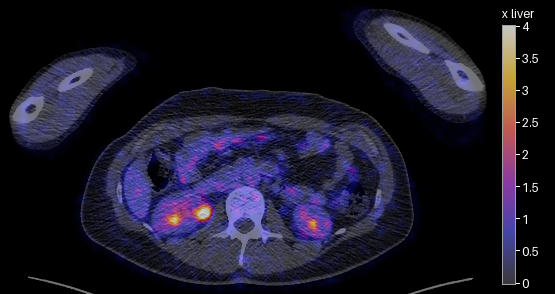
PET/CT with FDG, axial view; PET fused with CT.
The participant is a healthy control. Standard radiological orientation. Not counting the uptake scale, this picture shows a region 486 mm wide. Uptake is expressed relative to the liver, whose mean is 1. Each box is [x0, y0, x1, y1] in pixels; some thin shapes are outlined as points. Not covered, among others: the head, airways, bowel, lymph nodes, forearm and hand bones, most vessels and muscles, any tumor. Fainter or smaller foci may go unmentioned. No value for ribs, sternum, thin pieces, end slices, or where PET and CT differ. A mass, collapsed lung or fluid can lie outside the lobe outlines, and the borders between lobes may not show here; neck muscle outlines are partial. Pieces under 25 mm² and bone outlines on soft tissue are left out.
Abdominal level.
| Structure | Location | Uptake |
|---|---|---|
| left kidney | [293, 205, 332, 237] | mean uptake 1.4 times the liver's |
| right kidney | [151, 191, 198, 234] | mean uptake 1.5 times the liver's |
| liver | [124, 154, 152, 217] | mean uptake on this slice 0.8 times the whole liver's mean |
| aorta | [242, 169, 259, 185] | mean uptake 1.0 times the liver's |
| inferior vena cava | [216, 177, 236, 190] | - |
| left deep back muscles | [247, 240, 314, 272] | mean uptake 0.2 times the liver's |
| right deep back muscles | [170, 241, 238, 271] | mean uptake 0.2 times the liver's |
| left psoas | [266, 203, 282, 228] | - |
| right psoas | [210, 203, 223, 228] | - |
| vertebra | outline 241,187 257,190 262,195 260,226 282,237 267,237 265,240 249,237 240,260 242,263 239,263 243,248 241,240 229,235 213,235 229,226 226,201 233,190 | mean uptake 0.9 times the liver's |
| right rib | [116, 186, 121, 202] | - |
| left ribs | [375, 190, 380, 206] and [335, 229, 345, 234] | - |
On PET there is increased uptake at [308, 219, 316, 230], in or next to the left kidney (peak uptake 3.3 times the liver's mean). Increased uptake in or close to the right kidney lies at [166, 211, 181, 225] and [192, 204, 212, 220]; brightest of these: peak above 4 times the liver's mean, the top of the scale.